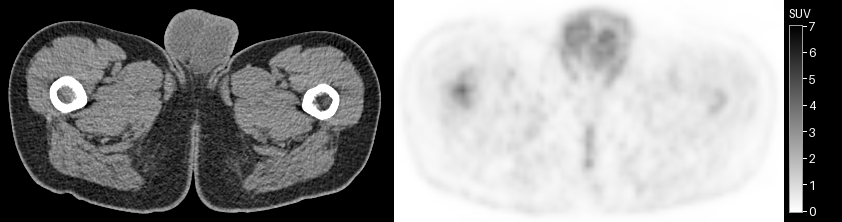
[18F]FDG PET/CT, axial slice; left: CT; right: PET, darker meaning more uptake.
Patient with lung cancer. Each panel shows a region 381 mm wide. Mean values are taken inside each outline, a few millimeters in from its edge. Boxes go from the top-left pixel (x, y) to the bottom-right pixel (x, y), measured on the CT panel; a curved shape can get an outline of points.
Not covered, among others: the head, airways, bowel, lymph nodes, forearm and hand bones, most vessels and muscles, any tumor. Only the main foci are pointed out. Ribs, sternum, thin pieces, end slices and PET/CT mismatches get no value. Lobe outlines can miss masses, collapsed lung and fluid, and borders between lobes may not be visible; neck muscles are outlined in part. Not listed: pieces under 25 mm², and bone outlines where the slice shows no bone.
Level of the upper thighs, below the pelvic bones.
Left gluteus maximus (250, 130) to (331, 189): mean SUV 0.6. Right gluteus maximus (50, 126) to (135, 186): mean SUV 0.5. The left femur is at (302, 84) to (338, 119), mean SUV 1.2. The right femur is at (50, 76) to (86, 112), mean SUV 2.2.